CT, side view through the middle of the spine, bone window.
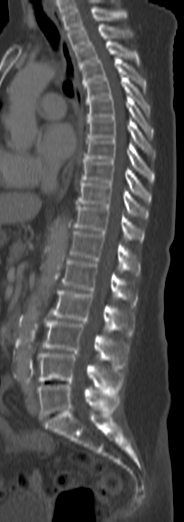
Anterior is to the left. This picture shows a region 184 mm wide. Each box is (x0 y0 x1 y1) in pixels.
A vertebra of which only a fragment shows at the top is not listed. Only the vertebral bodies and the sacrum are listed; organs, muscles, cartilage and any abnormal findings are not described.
[{"structure": "C7", "location": "(59 0 74 10) (cut by the top edge)"}, {"structure": "T1", "location": "(63 12 80 26)"}, {"structure": "T2", "location": "(68 30 87 46)"}, {"structure": "T3", "location": "(76 47 95 62)"}, {"structure": "T4", "location": "(82 63 103 80)"}, {"structure": "T5", "location": "(86 81 109 98)"}, {"structure": "T6", "location": "(90 99 114 116)"}, {"structure": "T7", "location": "(90 120 114 137)"}, {"structure": "T8", "location": "(88 141 114 158)"}, {"structure": "T9", "location": "(84 162 114 182)"}, {"structure": "T10", "location": "(81 183 111 204)"}, {"structure": "T11", "location": "(78 207 107 230)"}, {"structure": "T12", "location": "(71 234 103 257)"}, {"structure": "L1", "location": "(63 261 97 288)"}, {"structure": "L2", "location": "(56 291 90 319)"}, {"structure": "L3", "location": "(45 321 81 350)"}, {"structure": "L4", "location": "(40 354 74 380)"}, {"structure": "L5", "location": "(39 384 69 413)"}, {"structure": "sacrum and coccyx", "location": "(43 408 145 512)"}]